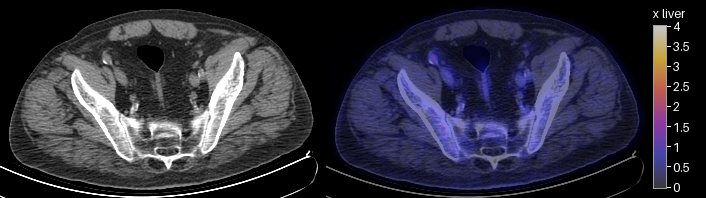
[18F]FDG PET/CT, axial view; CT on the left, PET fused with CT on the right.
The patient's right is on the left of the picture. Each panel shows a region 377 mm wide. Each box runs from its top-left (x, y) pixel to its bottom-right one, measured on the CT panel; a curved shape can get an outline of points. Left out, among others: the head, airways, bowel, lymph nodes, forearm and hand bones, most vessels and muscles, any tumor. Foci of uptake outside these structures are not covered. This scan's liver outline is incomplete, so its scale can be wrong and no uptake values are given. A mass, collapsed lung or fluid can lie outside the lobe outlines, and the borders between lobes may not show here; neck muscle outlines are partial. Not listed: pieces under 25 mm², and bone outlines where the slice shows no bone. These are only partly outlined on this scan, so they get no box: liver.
Pelvis.
Left iliac artery at (198, 70) to (203, 78). Right iliac artery: (102, 55) to (111, 64). The left iliac vein is at (189, 75) to (199, 86). The right iliac vein is at (114, 68) to (126, 85). Left deep back muscles: (177, 159) to (195, 170). The right deep back muscles are at (139, 159) to (162, 174). Left gluteus maximus at (212, 118) to (286, 163). Right gluteus maximus: (38, 136) to (128, 174). The left gluteus medius is at (230, 57) to (289, 127). Right gluteus medius at (24, 80) to (103, 139). Left gluteus minimus: outline (253, 53) (262, 57) (259, 72) (251, 92) (236, 105) (235, 99) (246, 80) (248, 60). Right gluteus minimus: outline (56, 72) (64, 74) (72, 92) (90, 113) (92, 121) (86, 120) (70, 105) (56, 85) (53, 77). Left iliopsoas at (203, 38) to (247, 86). Right iliopsoas at (64, 57) to (114, 98). Left ilium at (201, 53) to (243, 153). Right ilium: outline (75, 70) (117, 112) (118, 121) (131, 144) (131, 160) (117, 153) (95, 117) (77, 98) (71, 81). Sacrum: (120, 111) to (208, 168).